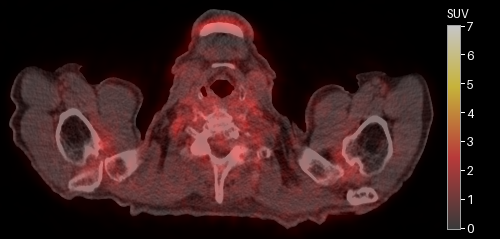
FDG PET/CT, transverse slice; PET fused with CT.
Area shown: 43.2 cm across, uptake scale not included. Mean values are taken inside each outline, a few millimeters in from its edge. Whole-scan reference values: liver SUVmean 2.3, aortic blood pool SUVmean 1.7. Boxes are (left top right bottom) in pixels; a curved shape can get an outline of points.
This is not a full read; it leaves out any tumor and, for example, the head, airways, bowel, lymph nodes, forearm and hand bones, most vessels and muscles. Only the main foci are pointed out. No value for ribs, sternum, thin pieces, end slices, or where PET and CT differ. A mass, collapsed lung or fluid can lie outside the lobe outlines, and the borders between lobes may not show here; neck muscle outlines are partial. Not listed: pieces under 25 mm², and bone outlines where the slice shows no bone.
The slice passes through the thoracic inlet.
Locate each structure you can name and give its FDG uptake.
Left deep back muscles (227 167 251 196): SUVmean 1.1. The right deep back muscles are at (183 159 211 189), SUVmean 1.0. The left clavicle is at (298 148 343 182), SUVmean 0.8. Right clavicle, (104 148 140 180), SUVmean 1.2. Left humerus, (342 115 392 178), SUVmean 0.5. The right humerus is at (56 108 102 169), SUVmean 0.5. Left scapula (347 186 376 205): SUVmean 0.8. The right scapula is at (69 155 104 192), SUVmean 1.1. The vertebrae (parts of three levels) are at (197 110 231 122) and (186 122 237 153) and (181 143 197 156) and outline 235,147 257,151 260,158 229,168 222,180 222,201 218,202 210,156 223,159, SUVmean 1.7. Left rib: (258 148 269 156).